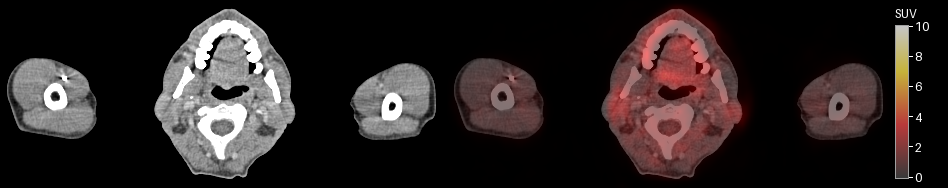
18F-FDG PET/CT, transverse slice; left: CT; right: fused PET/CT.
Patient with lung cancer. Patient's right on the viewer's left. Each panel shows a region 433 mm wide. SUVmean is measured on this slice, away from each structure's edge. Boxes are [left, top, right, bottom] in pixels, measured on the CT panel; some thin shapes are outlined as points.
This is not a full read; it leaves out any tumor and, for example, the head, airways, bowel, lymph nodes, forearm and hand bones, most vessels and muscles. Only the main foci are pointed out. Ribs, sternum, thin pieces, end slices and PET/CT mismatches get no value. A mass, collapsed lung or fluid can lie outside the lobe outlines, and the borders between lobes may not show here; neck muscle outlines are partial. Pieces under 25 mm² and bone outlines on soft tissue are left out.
Level of the upper cervical spine.
Outlined structures:
- Left humerus: [382, 93, 401, 120]; mean SUV 0.5
- Right humerus: [44, 83, 66, 109]; mean SUV 0.6
- Cervical vertebra: [199, 104, 245, 157]; mean SUV 1.6
There is a focus of increased uptake at the level of the upper neck, near the midline, in front of the spine (SUV up to 3.7 here), at [210, 67, 252, 85]. Focal uptake at the level of the upper neck, over 4 cm in front of the spine, at [194, 19, 223, 64]: SUV up to 3.5 here. There is a focus of increased uptake at the level of the upper neck, over 4 cm in front of the spine (SUV up to 3.2 here), at [226, 38, 260, 75]. There is a focus of increased uptake at the level of the upper neck, far right of the midline (SUV up to 2.9 here), at [165, 90, 179, 114]. Focal uptake at the level of the upper neck, left of the midline, in front of the spine, at [248, 88, 254, 91]: SUV up to 2.7 here.